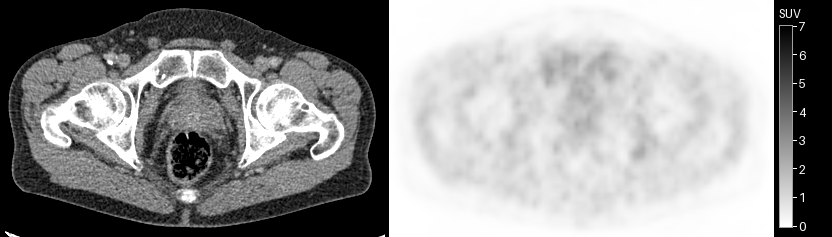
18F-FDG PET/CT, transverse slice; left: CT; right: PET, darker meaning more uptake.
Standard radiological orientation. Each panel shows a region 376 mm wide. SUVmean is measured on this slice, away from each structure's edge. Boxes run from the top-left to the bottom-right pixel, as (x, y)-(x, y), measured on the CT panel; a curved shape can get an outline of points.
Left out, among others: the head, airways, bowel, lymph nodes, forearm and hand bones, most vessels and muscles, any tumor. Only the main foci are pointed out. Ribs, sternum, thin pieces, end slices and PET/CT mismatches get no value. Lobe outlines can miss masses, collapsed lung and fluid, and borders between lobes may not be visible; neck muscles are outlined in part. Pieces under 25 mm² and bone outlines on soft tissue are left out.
The slice passes through the pelvis.
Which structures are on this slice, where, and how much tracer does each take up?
Urinary bladder at (179, 84)-(200, 96). Left femoral artery at (270, 57)-(280, 67). The right femoral artery is at (105, 52)-(115, 64). Left femoral vein: (255, 57)-(269, 70). Right femoral vein: (116, 54)-(129, 67). The left gluteus maximus is at (202, 159)-(344, 211), SUVmean 0.8. Right gluteus maximus (36, 145)-(167, 211): SUVmean 0.9. Right gluteus medius at (27, 103)-(37, 122). Left iliopsoas (281, 60)-(315, 96): SUVmean 1.1. The right iliopsoas is at (75, 55)-(104, 76), SUVmean 1.1. Left hip bone outline (196, 51) (220, 51) (226, 61) (248, 79) (258, 80) (260, 87) (252, 97) (251, 113) (255, 119) (258, 115) (270, 128) (283, 132) (283, 141) (244, 167) (239, 167) (247, 142) (241, 92) (235, 82) (218, 87) (195, 76) (193, 59): SUVmean 1.7. The right hip bone is at outline (173, 49) (187, 51) (191, 57) (189, 73) (164, 87) (148, 84) (140, 92) (134, 131) (138, 162) (137, 167) (133, 167) (98, 138) (99, 129) (117, 125) (132, 110) (132, 99) (121, 87) (121, 80) (134, 77) (157, 60) (162, 51), SUVmean 1.6. Coccyx or lowest sacrum: (182, 189)-(195, 201). Left femur, (256, 83)-(344, 159), SUVmean 0.7. The right femur is at (40, 81)-(125, 146), SUVmean 0.7.